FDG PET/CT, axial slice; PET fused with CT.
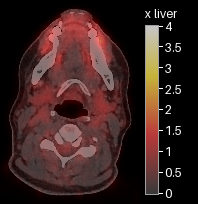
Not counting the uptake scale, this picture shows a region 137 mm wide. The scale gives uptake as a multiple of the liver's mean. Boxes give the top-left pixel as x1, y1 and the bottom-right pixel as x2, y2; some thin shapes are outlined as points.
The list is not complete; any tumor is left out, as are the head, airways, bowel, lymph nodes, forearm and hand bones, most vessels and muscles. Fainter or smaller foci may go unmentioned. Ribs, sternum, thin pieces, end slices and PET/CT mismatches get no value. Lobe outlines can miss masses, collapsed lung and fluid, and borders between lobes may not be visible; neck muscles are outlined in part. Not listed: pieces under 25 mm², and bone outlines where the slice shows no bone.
Level of the middle cervical spine.
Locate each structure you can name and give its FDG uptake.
Cervical vertebrae (parts of two levels): x1=59 y1=125 x2=80 y2=133 and outline 56,131 69,142 82,136 80,145 91,148 94,153 70,159 65,165 66,178 62,173 56,175 59,162 55,154 41,149 41,143 51,140.
A focus of increased uptake lies at the level of the middle of the neck, over 4 cm in front of the spine, left of the midline, at x1=97 y1=34 x2=103 y2=45; peak uptake 1.8 times the liver's mean.